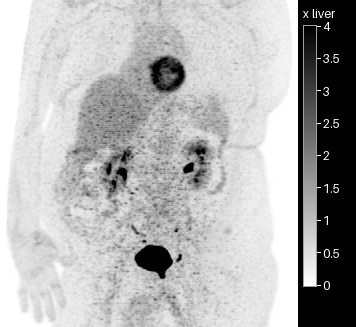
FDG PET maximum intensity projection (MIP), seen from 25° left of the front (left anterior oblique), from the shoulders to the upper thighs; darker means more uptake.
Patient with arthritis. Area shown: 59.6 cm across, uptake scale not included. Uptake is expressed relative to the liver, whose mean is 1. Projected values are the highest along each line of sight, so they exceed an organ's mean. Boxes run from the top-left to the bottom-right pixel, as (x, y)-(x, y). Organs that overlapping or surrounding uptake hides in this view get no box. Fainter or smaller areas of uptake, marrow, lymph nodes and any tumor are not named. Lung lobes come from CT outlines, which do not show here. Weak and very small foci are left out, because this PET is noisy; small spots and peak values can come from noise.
From top to bottom:
Heart: (117, 45)-(189, 98); peak above 4 times the liver's mean, the top of the scale
Liver: (70, 70)-(172, 169); projected value about 1.6 x the liver's mean
Spleen: (184, 87)-(232, 139); projected value about 1.1 x the liver's mean
Left kidney: (179, 128)-(217, 192); peak above 4 times the liver's mean, the top of the scale
Right kidney: (95, 138)-(138, 197); peak above 4 times the liver's mean, the top of the scale
Urinary bladder: (132, 243)-(174, 279); peak above 4 times the liver's mean, the top of the scale
Further areas of uptake project over the abdomen or pelvis at (175, 253)-(182, 262); peak above 4 times the liver's mean, the top of the scale.